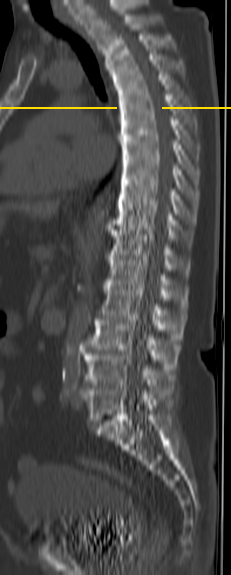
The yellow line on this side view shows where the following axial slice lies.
The line runs through the body of T6.
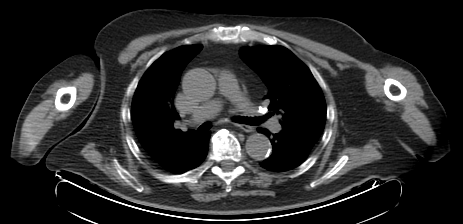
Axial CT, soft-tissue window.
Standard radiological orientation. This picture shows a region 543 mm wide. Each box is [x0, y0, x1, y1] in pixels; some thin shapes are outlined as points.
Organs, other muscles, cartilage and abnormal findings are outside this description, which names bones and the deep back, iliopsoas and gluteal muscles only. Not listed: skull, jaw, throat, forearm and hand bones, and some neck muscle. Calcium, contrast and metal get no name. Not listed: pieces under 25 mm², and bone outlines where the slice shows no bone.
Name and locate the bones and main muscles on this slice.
Part of T5: [226, 186, 230, 191]. T6 vertebra at [212, 130, 240, 161] and outline 240,167 243,168 243,172 228,183 212,171 212,169 214,169 222,173 231,173. Left 3rd rib: [310, 66, 325, 88]. The left 4th rib is at [327, 106, 333, 121]. Left 5th rib: [323, 130, 330, 145]. The left 6th rib is at [291, 157, 315, 177]. Right 3rd rib at [147, 51, 161, 66]. The right 4th rib is at [127, 77, 137, 95]. The right 5th rib is at [123, 108, 129, 122]. Right 6th rib at [127, 137, 139, 159]. Right 7th rib at outline 209,161 211,164 194,181 169,182 165,180 166,176 193,172. Sternum: [215, 26, 245, 42]. Left humerus: [384, 79, 405, 100]. Right humerus at [55, 87, 76, 110]. Left scapula at outline 344,155 347,159 336,172 323,178 314,185 311,184 325,175. Right scapula at [116, 163, 136, 181] and [131, 183, 142, 190]. Left deep back muscles at [234, 175, 263, 189]. The right deep back muscles are at [194, 176, 223, 191].